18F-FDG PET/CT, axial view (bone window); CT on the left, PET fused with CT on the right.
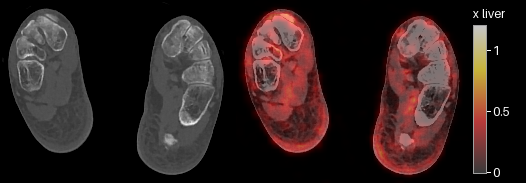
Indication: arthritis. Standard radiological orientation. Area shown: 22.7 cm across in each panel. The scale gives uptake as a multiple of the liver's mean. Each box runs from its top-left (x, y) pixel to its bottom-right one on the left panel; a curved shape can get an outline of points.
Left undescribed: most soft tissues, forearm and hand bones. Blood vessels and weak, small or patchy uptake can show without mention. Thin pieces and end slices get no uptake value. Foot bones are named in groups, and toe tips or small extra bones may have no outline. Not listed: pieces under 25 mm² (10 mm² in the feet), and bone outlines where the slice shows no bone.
The slice passes through the ankles or feet.
| Structure | Location | Uptake |
|---|---|---|
| right metatarsals | (21, 20) to (36, 33) and (44, 12) to (56, 19) | - |
| left tarsal bones | (163, 18) to (214, 126) and (163, 134) to (176, 145) | about 0.1 x liver |
| right tarsal bones | (17, 14) to (67, 91) | about 0.2 x liver |